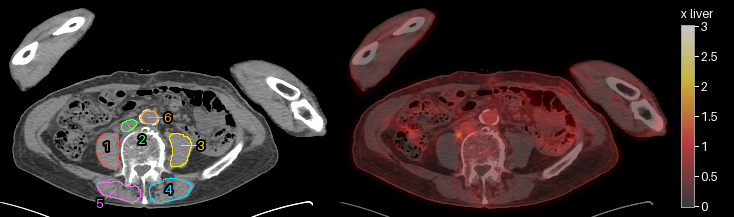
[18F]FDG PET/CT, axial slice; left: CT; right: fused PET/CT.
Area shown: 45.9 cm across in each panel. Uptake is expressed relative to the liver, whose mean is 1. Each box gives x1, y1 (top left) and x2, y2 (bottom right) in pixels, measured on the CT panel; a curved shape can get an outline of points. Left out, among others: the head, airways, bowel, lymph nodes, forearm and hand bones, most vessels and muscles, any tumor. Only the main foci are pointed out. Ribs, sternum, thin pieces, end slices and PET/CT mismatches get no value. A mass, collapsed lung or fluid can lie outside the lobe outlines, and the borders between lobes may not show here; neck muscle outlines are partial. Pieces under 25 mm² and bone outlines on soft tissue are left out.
Lower abdomen, at the iliac crests.
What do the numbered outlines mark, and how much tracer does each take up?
1: right psoas, mean uptake 0.2 times the liver's
2: inferior vena cava, mean uptake 0.8 times the liver's
3: left psoas, mean uptake 0.2 times the liver's
4: left deep back muscles, mean uptake 0.3 times the liver's
5: right deep back muscles, mean uptake 0.3 times the liver's
6: aorta, mean uptake 0.8 times the liver's
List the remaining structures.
Left ilium: outline 241,141 242,147 230,163 216,174 209,177 202,176 206,168 219,162; mean uptake 0.3 times the liver's
Vertebrae (parts of two levels): x1=115 y1=128 x2=168 y2=185 and x1=131 y1=176 x2=136 y2=182 and x1=142 y1=195 x2=146 y2=203; mean uptake 0.5 times the liver's